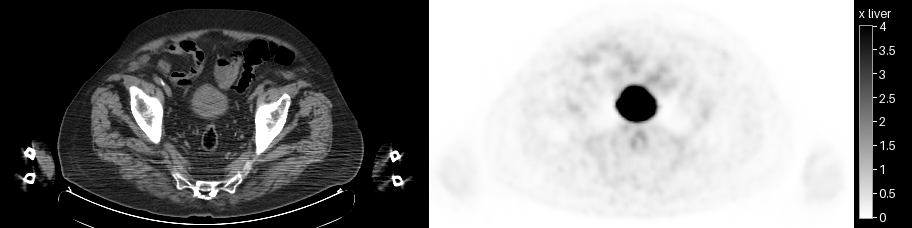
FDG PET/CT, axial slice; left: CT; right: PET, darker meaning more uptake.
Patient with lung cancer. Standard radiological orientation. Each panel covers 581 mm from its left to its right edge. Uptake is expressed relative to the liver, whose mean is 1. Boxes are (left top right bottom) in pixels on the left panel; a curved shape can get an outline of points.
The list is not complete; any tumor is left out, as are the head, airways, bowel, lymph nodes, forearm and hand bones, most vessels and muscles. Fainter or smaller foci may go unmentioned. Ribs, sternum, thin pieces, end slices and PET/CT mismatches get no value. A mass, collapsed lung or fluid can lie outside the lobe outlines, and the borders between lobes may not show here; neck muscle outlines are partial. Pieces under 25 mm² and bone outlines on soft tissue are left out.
Pelvic level.
Bladder (192 86 227 115): peak above the display maximum of 4 x liver. Left external iliac or femoral artery at (257 85 263 93). Right external iliac or femoral artery: (154 77 162 84). Left external iliac or femoral vein: (249 89 258 100). Right external iliac or femoral vein at (163 84 170 95). Left gluteus maximus, (237 155 319 199), about 0.2 x liver. Right gluteus maximus (99 149 174 198): about 0.3 x liver. The left gluteus medius is at (268 101 330 159), about 0.2 x liver. The right gluteus medius is at (91 99 126 148), about 0.3 x liver. The left gluteus minimus is at outline 301,99 308,99 311,102 302,122 294,131 275,142 275,138 290,121, about 0.2 x liver. Right gluteus minimus, outline 112,94 117,97 145,137 134,134 112,113 108,104 108,98, about 0.3 x liver. Left iliopsoas muscle (259 83 298 102): about 0.3 x liver. Right iliopsoas muscle, (123 76 160 99), about 0.5 x liver. The left iliac bone is at (256 94 289 152), about 0.4 x liver. Right iliac bone (130 87 162 142): about 0.5 x liver. Sacrum (173 174 241 198): about 0.4 x liver.